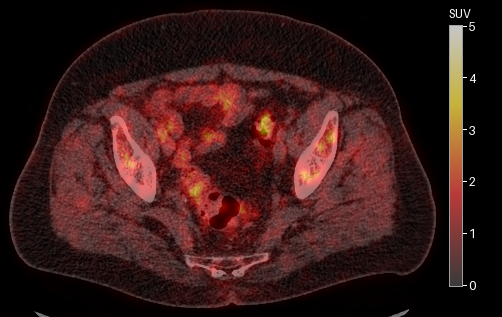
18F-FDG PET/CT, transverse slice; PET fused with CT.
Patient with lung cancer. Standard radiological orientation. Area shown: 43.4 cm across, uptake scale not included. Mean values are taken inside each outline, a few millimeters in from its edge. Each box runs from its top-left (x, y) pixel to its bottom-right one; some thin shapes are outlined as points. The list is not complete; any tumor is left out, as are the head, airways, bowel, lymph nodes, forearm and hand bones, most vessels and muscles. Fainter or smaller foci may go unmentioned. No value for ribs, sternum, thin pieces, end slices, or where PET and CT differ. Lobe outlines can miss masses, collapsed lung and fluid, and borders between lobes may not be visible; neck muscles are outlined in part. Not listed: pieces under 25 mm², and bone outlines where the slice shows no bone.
Pelvic level.
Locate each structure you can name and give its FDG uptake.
[{"structure": "left external iliac artery", "location": "(277, 129) to (285, 138)"}, {"structure": "right external iliac artery", "location": "(157, 124) to (165, 138)"}, {"structure": "left external iliac vein", "location": "(273, 139) to (285, 160)"}, {"structure": "right external iliac vein", "location": "(162, 136) to (175, 154)"}, {"structure": "left gluteus maximus", "location": "(265, 198) to (392, 275)", "uptake": "SUVmean about 0.6"}, {"structure": "right gluteus maximus", "location": "(51, 196) to (187, 280)", "uptake": "SUVmean about 0.6"}, {"structure": "left gluteus medius", "location": "(316, 124) to (390, 211)", "uptake": "SUVmean about 0.9"}, {"structure": "right gluteus medius", "location": "(54, 139) to (104, 204)", "uptake": "SUVmean about 0.8"}, {"structure": "left gluteus minimus", "location": "outline (350, 116) (361, 122) (358, 143) (335, 183) (323, 188) (342, 148) (343, 122)", "uptake": "SUVmean about 0.8"}, {"structure": "right gluteus minimus", "location": "outline (92, 124) (101, 129) (108, 158) (124, 179) (130, 194) (112, 188) (92, 155) (85, 135)", "uptake": "SUVmean about 0.7"}, {"structure": "left iliopsoas", "location": "(285, 95) to (339, 152)", "uptake": "SUVmean about 0.8"}, {"structure": "right iliopsoas", "location": "(105, 104) to (158, 155)", "uptake": "SUVmean about 0.9"}, {"structure": "left ilium", "location": "(294, 110) to (338, 198)", "uptake": "SUVmean about 1.8"}, {"structure": "right ilium", "location": "(111, 116) to (155, 201)", "uptake": "SUVmean about 1.6"}, {"structure": "sacrum", "location": "(185, 253) to (267, 277)", "uptake": "SUVmean about 0.9"}]